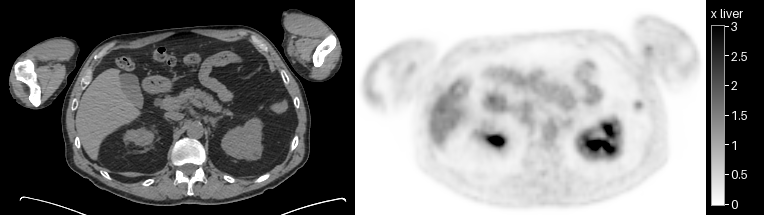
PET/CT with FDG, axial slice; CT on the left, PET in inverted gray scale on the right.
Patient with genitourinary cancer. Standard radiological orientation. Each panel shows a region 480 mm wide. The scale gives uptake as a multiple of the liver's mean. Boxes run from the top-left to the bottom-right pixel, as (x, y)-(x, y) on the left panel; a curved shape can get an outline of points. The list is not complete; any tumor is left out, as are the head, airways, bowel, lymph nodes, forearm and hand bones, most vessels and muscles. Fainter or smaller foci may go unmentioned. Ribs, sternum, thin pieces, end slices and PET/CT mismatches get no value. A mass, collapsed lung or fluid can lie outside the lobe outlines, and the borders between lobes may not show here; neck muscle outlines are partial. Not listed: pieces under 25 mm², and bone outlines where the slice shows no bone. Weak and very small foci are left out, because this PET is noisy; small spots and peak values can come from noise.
Abdominal level.
Anatomy and uptake:
- Left adrenal gland: (207, 116)-(221, 127)
- Gallbladder: (119, 74)-(142, 105); mean uptake 0.6 times the liver's
- Left kidney: (221, 118)-(262, 160); mean uptake 2.5 times the liver's
- Right kidney: (124, 128)-(153, 145); mean uptake 2.8 times the liver's
- Liver: (75, 69)-(139, 158); here 0.9 times the whole liver's mean
- Pancreas: (172, 87)-(221, 111) and (222, 110)-(231, 115); mean uptake 0.9 times the liver's
- Stomach: (159, 78)-(169, 85)
- Aorta: (186, 122)-(202, 138); mean uptake 1.1 times the liver's
- Inferior vena cava: (165, 112)-(181, 120); mean uptake 0.9 times the liver's
- Portal and splenic vein: (162, 98)-(179, 109) and (190, 100)-(201, 107); mean uptake 1.0 times the liver's
- Left deep back muscles: (196, 176)-(241, 197); mean uptake 0.4 times the liver's
- Right deep back muscles: (136, 179)-(185, 197); mean uptake 0.4 times the liver's
- Left humerus: (313, 35)-(335, 66); mean uptake 0.4 times the liver's
- Right humerus: (15, 59)-(40, 105); mean uptake 0.3 times the liver's
- Vertebrae (parts of two levels): (174, 139)-(204, 164) and (197, 168)-(207, 182) and (174, 171)-(181, 184) and outline (196, 174) (200, 177) (200, 180) (196, 180) (191, 185) (192, 194) (189, 195) (188, 184) (186, 182) (179, 182) (179, 178) (182, 176) (189, 180)
- Right ribs: (81, 78)-(88, 87) and (72, 99)-(77, 109) and (75, 138)-(79, 148) and (100, 172)-(110, 179) and (143, 179)-(153, 185)
- Left ribs: (281, 71)-(288, 83) and (294, 98)-(299, 107) and (292, 137)-(296, 150) and (255, 175)-(268, 182) and (224, 176)-(233, 182)
On PET there is increased uptake at (228, 123)-(261, 154), in or next to the left kidney (peak over 3 x liver, where the scale ends). On PET there is increased uptake at (131, 135)-(149, 146), in or next to the right kidney (peak over 3 x liver, where the scale ends).